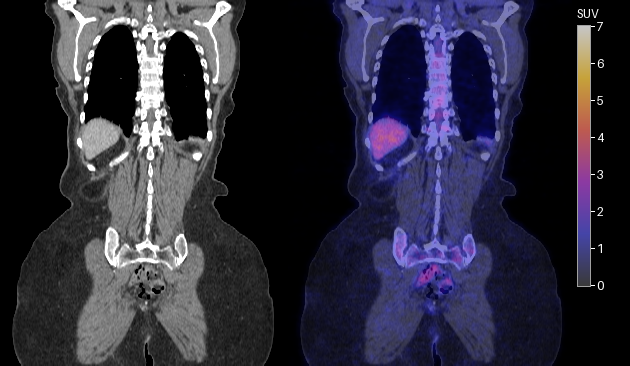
18F-FDG PET/CT, coronal slice; CT on the left, PET fused with CT on the right.
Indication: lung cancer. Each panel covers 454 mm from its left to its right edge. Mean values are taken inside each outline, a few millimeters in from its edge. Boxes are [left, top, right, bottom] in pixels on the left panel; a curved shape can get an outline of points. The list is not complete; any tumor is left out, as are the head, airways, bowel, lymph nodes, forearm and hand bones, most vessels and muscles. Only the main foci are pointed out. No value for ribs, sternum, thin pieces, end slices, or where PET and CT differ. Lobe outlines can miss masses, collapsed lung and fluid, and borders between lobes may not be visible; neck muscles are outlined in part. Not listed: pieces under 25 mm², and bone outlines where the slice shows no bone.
The plane lies in the back part of the trunk.
| Structure | Location | Uptake |
|---|---|---|
| liver | [81, 118, 119, 160] | mean SUV 2.8 |
| lower lobe of the left lung | [163, 45, 206, 140] | mean SUV 0.6, well below the liver |
| lower lobe of the right lung | [84, 47, 136, 136] | mean SUV 0.6, well below the liver |
| upper lobe of the left lung | [169, 32, 196, 52] | - |
| upper lobe of the right lung | [94, 24, 133, 57] | mean SUV 0.5, well below the liver |
| left paraspinal muscles | [151, 148, 191, 245] and [153, 4, 168, 29] | mean SUV 0.8 |
| right paraspinal muscles | [109, 156, 147, 241] and [129, 4, 146, 25] | mean SUV 0.8 |
| left gluteus maximus | [159, 244, 205, 357] | mean SUV 0.6 |
| right gluteus maximus | [78, 238, 131, 361] | mean SUV 0.7 |
| left iliac bone | [174, 233, 187, 264] | mean SUV 1.7 |
| right iliac bone | [104, 227, 117, 266] | mean SUV 1.8 |
| sacrum | [117, 238, 176, 269] | mean SUV 1.7 |
| left scapula | outline 217,2 226,2 229,8 226,12 221,14 216,19 216,22 211,28 212,35 215,39 218,60 217,78 216,82 213,82 216,74 216,53 214,48 214,41 207,27 194,23 207,23 214,14 | mean SUV 0.9 |
| right scapula | outline 59,0 75,0 74,7 83,17 94,17 95,19 82,26 77,38 75,68 80,77 79,80 76,80 73,68 75,41 79,23 72,10 60,7 | mean SUV 0.9 |
| vertebrae (parts of 17 levels) | [147, 6, 150, 12] and [147, 15, 152, 22] and [132, 19, 138, 25] and [141, 24, 156, 31] and [139, 32, 146, 38] and [153, 32, 163, 38] and [153, 43, 157, 55] and [139, 45, 148, 57] and [140, 58, 158, 70] and [140, 71, 159, 83] and [139, 84, 159, 97] and [141, 98, 159, 108] and [140, 111, 146, 119] and [155, 111, 159, 119] and [151, 122, 163, 145] and [139, 124, 149, 145] and [137, 139, 142, 151] and [159, 143, 162, 151] and [146, 146, 154, 159] and [148, 163, 152, 175] and [147, 180, 152, 192] and [147, 195, 150, 207] and [146, 208, 150, 222] and [145, 223, 149, 234] | mean SUV 1.8 |
| right ribs | [104, 17, 128, 27] and [133, 30, 137, 37] and [92, 36, 99, 46] and [136, 41, 140, 52] and [87, 51, 92, 59] and [137, 56, 139, 61] and [86, 62, 91, 72] and [84, 77, 88, 87] and [84, 94, 86, 102] and [136, 94, 139, 100] and [136, 107, 139, 115] and [80, 113, 83, 123] and [133, 126, 138, 132] and [76, 139, 80, 147] and [109, 152, 127, 164] and [87, 165, 93, 170] | - |
| left ribs | [165, 30, 172, 37] and [186, 32, 197, 40] and [159, 43, 165, 50] and [196, 45, 202, 53] and [158, 56, 162, 63] and [200, 60, 206, 68] and [159, 69, 161, 74] and [203, 73, 208, 83] and [205, 90, 208, 100] and [159, 92, 162, 100] and [207, 109, 211, 119] and [160, 109, 165, 115] and [164, 128, 170, 134] and [207, 131, 211, 142] and [194, 154, 201, 160] | - |